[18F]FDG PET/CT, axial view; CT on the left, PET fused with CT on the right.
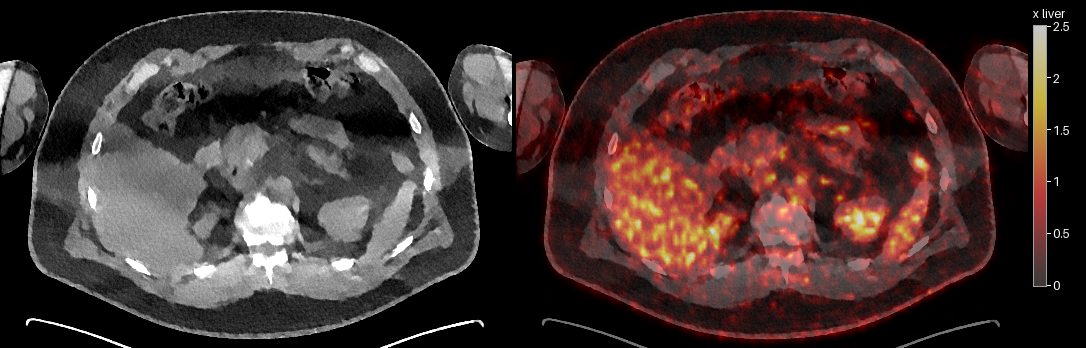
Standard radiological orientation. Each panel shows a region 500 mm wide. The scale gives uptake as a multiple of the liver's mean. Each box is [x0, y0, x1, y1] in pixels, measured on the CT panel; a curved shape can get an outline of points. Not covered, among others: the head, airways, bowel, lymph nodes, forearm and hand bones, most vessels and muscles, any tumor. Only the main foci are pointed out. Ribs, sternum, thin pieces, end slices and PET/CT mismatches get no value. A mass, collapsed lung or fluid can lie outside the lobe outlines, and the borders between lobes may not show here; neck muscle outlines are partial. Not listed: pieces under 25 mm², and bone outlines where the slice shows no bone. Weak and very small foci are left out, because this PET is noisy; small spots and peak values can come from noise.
Abdomen.
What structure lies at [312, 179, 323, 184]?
Left adrenal gland.
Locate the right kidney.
At [189, 206, 221, 238].
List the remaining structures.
Left humerus: [508, 107, 511, 124]
Left kidney: [318, 194, 370, 241]
Spleen: [367, 183, 413, 258]; mean uptake 1.2 times the liver's
Inferior vena cava: [232, 173, 254, 188]; mean uptake 0.8 times the liver's
Vertebrae (parts of two levels): [244, 202, 292, 227] and [252, 239, 260, 242] and [279, 251, 286, 258] and outline 256,257 260,257 267,262 275,257 284,257 286,259 286,261 272,266 272,285 270,285 269,275 265,266 253,264 253,260
Right deep back muscles: [178, 266, 265, 305]; mean uptake 0.3 times the liver's
Left ribs: [411, 114, 420, 133] and [425, 171, 431, 191] and [389, 237, 411, 257] and [332, 258, 353, 270]
Right ribs: [92, 134, 100, 154] and [89, 191, 96, 210] and [127, 260, 151, 274] and [192, 266, 214, 275]
Portal and splenic vein: [255, 140, 268, 153]
Left deep back muscles: [275, 263, 364, 297]; mean uptake 0.3 times the liver's
Liver: [96, 130, 203, 270]; mean uptake on this slice 1.1 times the whole liver's mean
Aorta: [272, 177, 292, 199]; mean uptake 0.9 times the liver's
Pancreas: [224, 125, 266, 169] and [319, 154, 346, 176]; mean uptake 0.6 times the liver's
On PET there is increased uptake at [329, 216, 334, 220], [336, 213, 347, 227] and [354, 214, 362, 222], in or next to the left kidney (brightest of these: peak above 2.5 times the liver's mean, the top of the scale). On PET there is increased uptake at [192, 228, 200, 240], in or next to the right kidney (peak above 2.5 times the liver's mean, the top of the scale).